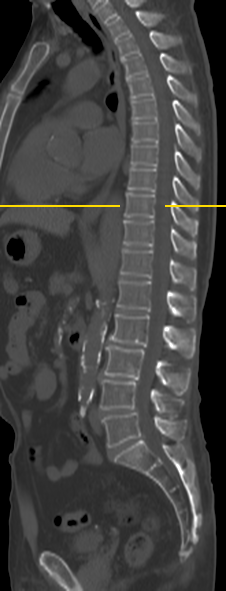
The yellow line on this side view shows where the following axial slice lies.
The line runs through the body of T10.
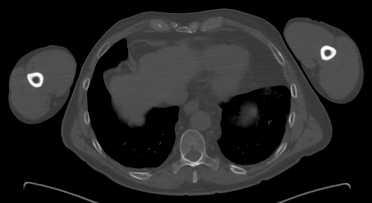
Axial CT, bone window.
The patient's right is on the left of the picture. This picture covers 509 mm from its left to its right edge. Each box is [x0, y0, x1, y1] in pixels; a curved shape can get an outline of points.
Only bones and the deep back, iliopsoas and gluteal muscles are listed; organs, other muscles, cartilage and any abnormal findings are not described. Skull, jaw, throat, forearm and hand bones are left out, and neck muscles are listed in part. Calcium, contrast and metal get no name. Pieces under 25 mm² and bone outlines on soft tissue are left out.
[{"structure": "part of T9", "location": "[193, 171, 196, 182]"}, {"structure": "T10", "location": "[172, 129, 218, 173]"}, {"structure": "left rib 6", "location": "[270, 44, 284, 65]"}, {"structure": "left rib 7", "location": "[291, 83, 296, 97]"}, {"structure": "left rib 8", "location": "[288, 112, 294, 126]"}, {"structure": "left rib 9", "location": "[268, 142, 286, 163]"}, {"structure": "left rib 10", "location": "[229, 165, 246, 173]"}, {"structure": "right rib 6", "location": "[98, 44, 109, 58]"}, {"structure": "right rib 7", "location": "[83, 78, 89, 89]"}, {"structure": "right rib 8", "location": "[84, 111, 89, 124]"}, {"structure": "right rib 9", "location": "[92, 139, 104, 157]"}, {"structure": "right rib 10", "location": "[128, 172, 150, 179]"}, {"structure": "sternum", "location": "[177, 27, 194, 32]"}, {"structure": "left humerus", "location": "[320, 45, 336, 60]"}, {"structure": "right humerus", "location": "[27, 71, 43, 87]"}, {"structure": "left paraspinal muscles", "location": "[198, 168, 235, 182]"}, {"structure": "right paraspinal muscles", "location": "[155, 168, 191, 184]"}]